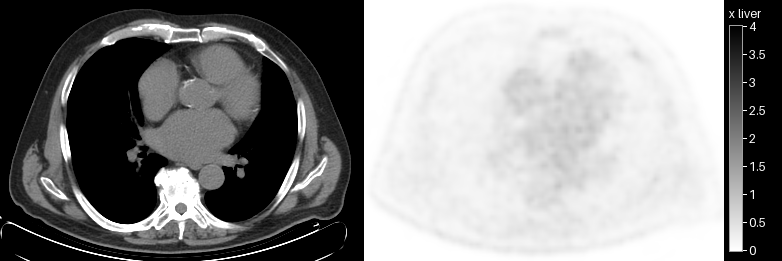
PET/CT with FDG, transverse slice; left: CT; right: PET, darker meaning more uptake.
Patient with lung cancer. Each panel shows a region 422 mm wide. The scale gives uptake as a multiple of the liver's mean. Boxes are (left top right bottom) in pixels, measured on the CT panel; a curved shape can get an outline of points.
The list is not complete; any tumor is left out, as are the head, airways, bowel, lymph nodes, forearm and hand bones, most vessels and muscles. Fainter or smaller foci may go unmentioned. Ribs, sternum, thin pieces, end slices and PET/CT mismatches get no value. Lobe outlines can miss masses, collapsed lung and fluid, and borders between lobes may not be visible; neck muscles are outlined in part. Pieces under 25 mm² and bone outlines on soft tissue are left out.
Chest.
| Structure | Location | Uptake |
|---|---|---|
| left lower lobe | (205 134 295 220) and (231 147 251 153) | mean uptake 0.2 times the liver's |
| right lower lobe | (72 148 166 223) | mean uptake 0.2 times the liver's |
| right middle lobe | (67 38 167 151) | mean uptake 0.2 times the liver's |
| left upper lobe | (236 57 296 147) | mean uptake 0.2 times the liver's |
| myocardium | (214 70 261 123) | mean uptake 0.5 times the liver's |
| left atrium | (157 111 231 160) | mean uptake 0.7 times the liver's |
| right atrium | (139 63 178 116) and (173 63 182 69) | mean uptake 0.7 times the liver's |
| right ventricle | (183 45 244 84) | mean uptake 0.6 times the liver's |
| aorta | (180 80 208 106) and (199 164 225 190) | mean uptake 0.7 times the liver's |
| left deep back muscles | (185 222 219 239) | mean uptake 0.4 times the liver's |
| right deep back muscles | (145 222 177 238) | mean uptake 0.4 times the liver's |
| left scapula | outline 325,158 326,162 320,174 312,178 305,186 292,190 | - |
| right scapula | (41 178 66 199) | - |
| sternum | (168 28 200 42) | - |
| vertebrae (parts of two levels) | (154 171 206 228) and (179 222 183 237) | - |
| right ribs | (62 74 73 104) and (61 129 70 161) and outline 160,194 166,207 152,225 145,229 128,231 113,230 100,225 78,199 80,195 83,197 99,215 112,223 130,225 145,220 159,207 | - |
| left ribs | (259 44 286 69) and (298 105 304 138) and outline 297,162 295,175 283,197 276,204 278,192 291,166 and outline 199,197 202,206 213,217 228,225 218,226 209,223 195,206 195,201 | - |